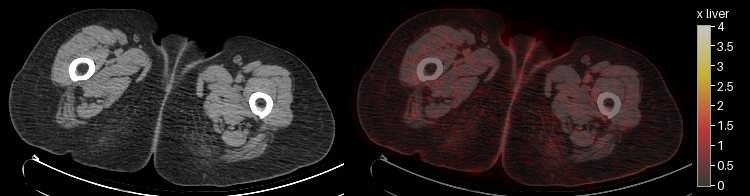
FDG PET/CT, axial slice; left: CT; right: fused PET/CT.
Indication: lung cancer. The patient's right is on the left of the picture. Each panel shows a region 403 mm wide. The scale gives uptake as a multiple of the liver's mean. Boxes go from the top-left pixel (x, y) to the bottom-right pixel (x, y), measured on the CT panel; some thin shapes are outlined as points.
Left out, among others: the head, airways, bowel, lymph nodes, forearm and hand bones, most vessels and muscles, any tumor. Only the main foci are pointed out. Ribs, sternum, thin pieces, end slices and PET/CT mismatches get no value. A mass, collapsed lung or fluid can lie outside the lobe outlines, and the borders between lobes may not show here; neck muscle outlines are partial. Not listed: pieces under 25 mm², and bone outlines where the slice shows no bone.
Upper thighs.
Left gluteus maximus, (229, 131) to (266, 159), mean uptake 0.3 times the liver's. Right gluteus maximus at (62, 102) to (74, 122). Left femur (249, 92) to (272, 117): mean uptake 0.2 times the liver's. Right femur (69, 57) to (94, 80): mean uptake 0.2 times the liver's.